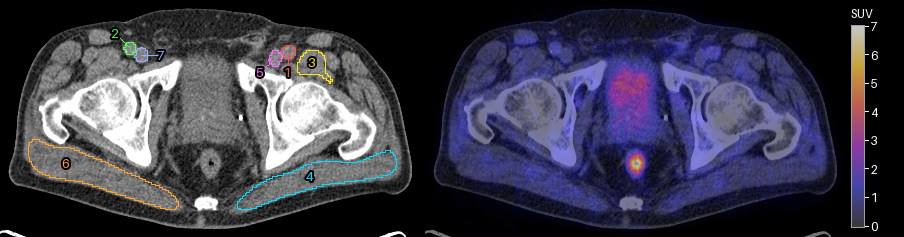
18F-FDG PET/CT, transverse slice; left: CT; right: fused PET/CT.
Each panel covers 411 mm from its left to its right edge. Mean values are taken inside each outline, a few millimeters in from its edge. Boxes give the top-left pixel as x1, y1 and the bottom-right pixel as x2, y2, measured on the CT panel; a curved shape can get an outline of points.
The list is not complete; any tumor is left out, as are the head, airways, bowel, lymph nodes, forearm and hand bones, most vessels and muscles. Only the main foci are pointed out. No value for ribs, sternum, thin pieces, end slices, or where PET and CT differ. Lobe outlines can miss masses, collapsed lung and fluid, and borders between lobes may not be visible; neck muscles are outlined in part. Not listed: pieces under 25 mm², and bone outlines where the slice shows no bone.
The slice passes through the pelvis.
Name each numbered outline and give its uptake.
1: left external iliac or femoral artery
2: right external iliac or femoral artery
3: left iliopsoas, SUVmean 0.9
4: left gluteus maximus, SUVmean 0.8
5: left external iliac or femoral vein
6: right gluteus maximus, SUVmean 0.9
7: right external iliac or femoral vein
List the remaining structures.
Urinary bladder: x1=180 y1=61 x2=231 y2=108; peak SUV 3.7 in this picture
Right iliopsoas: x1=95 y1=48 x2=124 y2=67; SUVmean 0.7
Left acetabulum, superior pubic ramus and ischium: outline 237,62 259,72 290,79 292,83 276,99 276,117 313,136 287,160 270,169 265,166 269,149 268,101 259,89 246,91 240,86 236,75; SUVmean 1.0
Right acetabulum, superior pubic ramus and ischium: outline 174,61 182,62 175,84 168,89 159,87 148,98 150,161 143,166 129,160 122,148 109,140 105,133 140,115 142,98 128,79; SUVmean 1.0
Sacrum: x1=196 y1=196 x2=216 y2=209
Left femur: x1=281 y1=81 x2=375 y2=159; SUVmean 0.4
Right femur: x1=39 y1=78 x2=136 y2=143; SUVmean 0.4
There is also increased uptake at x1=205 y1=156 x2=217 y2=170 (peak above SUV 7, the top of the scale), outside the named organs.